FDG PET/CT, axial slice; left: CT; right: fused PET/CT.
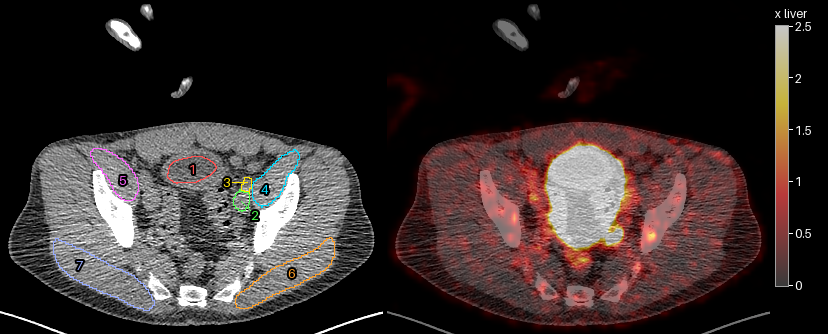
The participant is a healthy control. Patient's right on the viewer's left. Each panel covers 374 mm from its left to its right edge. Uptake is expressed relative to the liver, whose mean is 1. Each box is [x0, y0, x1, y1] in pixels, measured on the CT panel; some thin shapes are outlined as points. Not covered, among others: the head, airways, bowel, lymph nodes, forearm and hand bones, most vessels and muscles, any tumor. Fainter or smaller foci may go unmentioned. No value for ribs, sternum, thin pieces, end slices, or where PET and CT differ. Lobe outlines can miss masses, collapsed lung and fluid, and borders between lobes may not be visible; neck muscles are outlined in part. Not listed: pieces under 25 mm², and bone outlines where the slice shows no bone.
Pelvic level.
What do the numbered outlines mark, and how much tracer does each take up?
1: urinary bladder, peak above 2.5 times the liver's mean, the top of the scale
2: left iliac vein, mean uptake 1.1 times the liver's
3: left iliac artery
4: left iliopsoas, mean uptake 0.3 times the liver's
5: right iliopsoas, mean uptake 0.3 times the liver's
6: left gluteus maximus, mean uptake 0.2 times the liver's
7: right gluteus maximus, mean uptake 0.2 times the liver's
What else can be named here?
Right iliac artery: [138, 169, 151, 187]
Right iliac vein: [143, 183, 158, 208]; mean uptake 0.9 times the liver's
Left gluteus medius: [281, 161, 345, 254]; mean uptake 0.3 times the liver's
Right gluteus medius: [41, 163, 97, 247]; mean uptake 0.2 times the liver's
Left gluteus minimus: [289, 168, 317, 228]; mean uptake 0.3 times the liver's
Right gluteus minimus: outline 76,163 83,164 88,172 92,203 108,226 111,237 96,228 76,202 72,188 72,169; mean uptake 0.3 times the liver's
Left ilium: [255, 174, 299, 253]; mean uptake 0.5 times the liver's
Right ilium: [93, 169, 132, 247]; mean uptake 0.5 times the liver's
Sacrum: [176, 286, 206, 307] and [149, 277, 171, 299] and [213, 280, 240, 302]; mean uptake 0.4 times the liver's
On PET there is increased uptake at [159, 145, 238, 246], in or next to the urinary bladder (peak above 2.5 times the liver's mean, the top of the scale). The bladder's uptake reaches beyond its CT outline.